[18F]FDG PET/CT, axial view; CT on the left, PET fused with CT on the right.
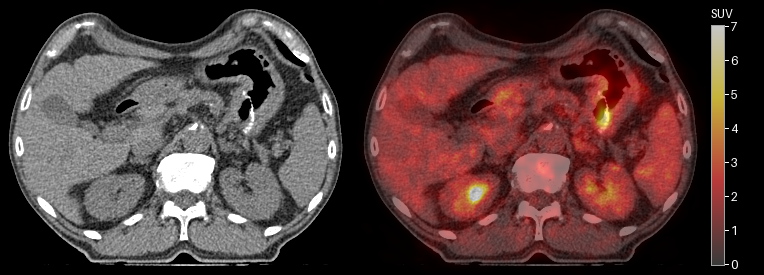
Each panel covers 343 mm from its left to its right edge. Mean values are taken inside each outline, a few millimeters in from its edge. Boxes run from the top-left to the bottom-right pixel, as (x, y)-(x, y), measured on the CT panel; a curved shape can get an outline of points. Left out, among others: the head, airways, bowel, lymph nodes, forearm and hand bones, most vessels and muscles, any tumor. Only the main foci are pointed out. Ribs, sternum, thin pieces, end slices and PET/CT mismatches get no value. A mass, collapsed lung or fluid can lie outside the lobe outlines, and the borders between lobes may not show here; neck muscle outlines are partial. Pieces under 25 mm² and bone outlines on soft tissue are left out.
Abdominal level.
| Structure | Location | Uptake |
|---|---|---|
| left adrenal gland | (219, 139)-(238, 152) | - |
| right adrenal gland | (130, 158)-(149, 164) | - |
| gallbladder | (39, 95)-(77, 123) and (84, 124)-(90, 129) | SUVmean 1.7, similar to the liver |
| left kidney | (221, 164)-(281, 218) | SUVmean 2.5, above the liver |
| right kidney | (84, 173)-(144, 218) | SUVmean 2.9, above the liver |
| liver | (24, 55)-(163, 223) | SUVmean 1.9 |
| left upper lobe | (278, 42)-(298, 61) | - |
| pancreas | (178, 89)-(223, 112) and (273, 144)-(281, 155) | SUVmean 1.7, similar to the liver |
| spleen | (278, 104)-(326, 206) | SUVmean 2.3, above the liver |
| stomach | (195, 48)-(283, 131) and (133, 76)-(184, 103) | SUVmean 2.2; within 1 cm of its outline or inside it: peak SUV 5.9 in this picture |
| aorta | (182, 125)-(211, 151) | SUVmean 1.4, below the liver |
| inferior vena cava | (132, 135)-(163, 157) | SUVmean 1.6, below the liver |
| portal and splenic vein | (104, 124)-(127, 138) | - |
| left deep back muscles | (190, 218)-(261, 251) | SUVmean 1.0 |
| right deep back muscles | (104, 218)-(175, 249) | SUVmean 1.1 |
| vertebrae (parts of two levels) | (158, 153)-(214, 192) and (161, 201)-(172, 217) and (198, 201)-(207, 218) and outline (173, 205) (182, 212) (190, 207) (198, 209) (200, 215) (187, 221) (186, 238) (181, 238) (181, 221) (175, 215) (168, 214) | SUVmean 1.3 |
| right ribs | (21, 87)-(30, 109) and (16, 136)-(21, 154) and (38, 198)-(55, 215) and (124, 215)-(140, 224) and (84, 230)-(100, 238) | - |
| left ribs | (322, 93)-(331, 114) and (329, 141)-(335, 157) and (309, 193)-(321, 209) and (228, 215)-(246, 221) and (265, 227)-(280, 234) | - |
Increased uptake in or close to the right kidney lies at (111, 184)-(131, 204); peak above SUV 7, the top of the scale.